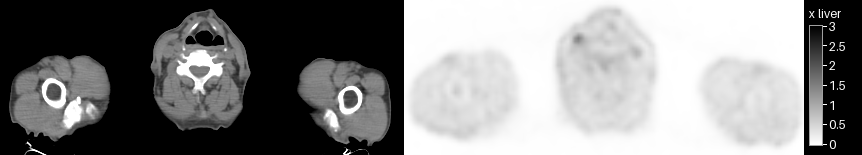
FDG PET/CT, transverse slice; left: CT; right: PET, darker meaning more uptake.
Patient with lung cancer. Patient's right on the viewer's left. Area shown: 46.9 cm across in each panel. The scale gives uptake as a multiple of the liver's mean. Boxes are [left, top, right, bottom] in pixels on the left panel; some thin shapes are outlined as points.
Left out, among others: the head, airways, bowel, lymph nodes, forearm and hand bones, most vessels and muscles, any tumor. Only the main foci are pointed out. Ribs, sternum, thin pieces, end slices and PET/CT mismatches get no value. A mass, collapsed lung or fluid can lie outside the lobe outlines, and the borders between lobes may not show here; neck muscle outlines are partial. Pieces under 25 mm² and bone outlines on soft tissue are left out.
The slice passes through the middle of the neck.
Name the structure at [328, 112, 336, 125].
Left scapula.
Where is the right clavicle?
At [87, 105, 93, 112].
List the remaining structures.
Cervical vertebra: [177, 51, 222, 93]
Right humerus: [42, 78, 65, 107]; mean uptake 0.4 times the liver's
Left humerus: [338, 85, 361, 114]; mean uptake 0.3 times the liver's
Right scapula: [64, 99, 81, 126]